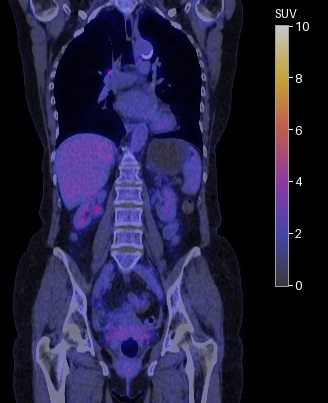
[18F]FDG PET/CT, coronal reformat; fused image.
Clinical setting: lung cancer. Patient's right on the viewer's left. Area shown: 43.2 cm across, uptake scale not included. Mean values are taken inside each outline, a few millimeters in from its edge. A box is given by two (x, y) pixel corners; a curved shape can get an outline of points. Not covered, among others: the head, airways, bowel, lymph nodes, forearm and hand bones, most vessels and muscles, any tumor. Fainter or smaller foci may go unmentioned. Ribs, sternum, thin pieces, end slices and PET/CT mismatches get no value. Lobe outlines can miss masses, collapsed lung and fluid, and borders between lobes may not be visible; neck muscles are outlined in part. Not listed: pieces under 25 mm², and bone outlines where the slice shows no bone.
The plane lies in the middle of the trunk.
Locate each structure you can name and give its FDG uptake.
Left adrenal: (145, 163)-(149, 170). Right adrenal: (112, 156)-(113, 168). Left kidney (155, 187)-(176, 220): mean SUV 2.3, similar to the liver. Right kidney outline (100, 189) (105, 191) (103, 200) (98, 200) (96, 196) (92, 199) (88, 209) (82, 216) (90, 217) (88, 224) (83, 228) (76, 228) (73, 224) (73, 216) (79, 204): mean SUV 2.7, similar to the liver. Liver, (55, 133)-(113, 209), mean SUV 2.7. Lower lobe of the left lung, (156, 99)-(202, 151), mean SUV 0.5, well below the liver. Lower lobe of the right lung (54, 90)-(124, 147): mean SUV 0.5, well below the liver. Middle lobe of the right lung at (87, 88)-(100, 93). The upper lobe of the left lung is at (139, 11)-(200, 102), mean SUV 0.4, well below the liver. Upper lobe of the right lung (53, 11)-(124, 93): mean SUV 0.5, well below the liver. Spleen, (181, 148)-(201, 194), mean SUV 2.2, below the liver. Stomach with its contents (147, 139)-(190, 173): mean SUV 0.7, well below the liver. Heart muscle (150, 107)-(176, 132): mean SUV 1.9, below the liver. Left atrium (117, 90)-(157, 119): mean SUV 1.8, below the liver. Left ventricle: (154, 114)-(161, 123). Aorta, (130, 124)-(146, 151) and (134, 41)-(151, 55), mean SUV 2.1, below the liver. The left iliac vein is at outline (137, 262) (146, 266) (160, 285) (160, 299) (156, 297) (155, 292) (147, 281) (134, 271) (133, 266), mean SUV 1.9, below the liver. Right iliac vein outline (109, 261) (111, 261) (113, 267) (106, 280) (102, 283) (97, 295) (93, 295) (93, 285) (100, 276) (105, 264): mean SUV 1.9, below the liver. Pulmonary artery, (104, 73)-(136, 91) and (139, 62)-(149, 74), mean SUV 1.6, below the liver. The left gluteus medius is at (185, 257)-(220, 335), mean SUV 0.9. The right gluteus medius is at (34, 255)-(64, 338), mean SUV 0.9. The left gluteus minimus is at outline (183, 289) (202, 328) (202, 335) (198, 335) (195, 331) (183, 305), mean SUV 1.1. The right gluteus minimus is at outline (67, 292) (69, 292) (69, 305) (66, 316) (64, 317) (59, 333) (51, 335) (59, 320) (60, 311) (65, 303). Left psoas muscle, (142, 189)-(161, 267), mean SUV 1.0. Left iliacus muscle at (165, 261)-(181, 286). Right psoas muscle (92, 191)-(113, 271): mean SUV 1.1. Right iliacus muscle (69, 259)-(88, 291): mean SUV 0.9. Left iliac bone and acetabulum outline (195, 246) (199, 247) (199, 254) (183, 268) (179, 283) (180, 299) (193, 331) (178, 335) (176, 337) (177, 350) (165, 351) (161, 355) (163, 339) (169, 320) (167, 291) (179, 275) (189, 251): mean SUV 1.1. The left ischiopubic ramus and ischium are at (147, 360)-(155, 376). Right iliac bone and acetabulum outline (53, 247) (59, 247) (63, 251) (72, 276) (85, 296) (85, 318) (94, 353) (87, 350) (78, 350) (79, 337) (75, 333) (67, 333) (63, 329) (73, 289) (65, 264) (53, 254): mean SUV 1.1. Right ischiopubic ramus: (100, 362)-(108, 374). The left clavicle is at (169, 7)-(174, 16). Right clavicle at (79, 11)-(85, 18). Left femur, (174, 330)-(216, 402), mean SUV 0.7. Right femur (35, 330)-(80, 402): mean SUV 0.7. Left humerus (195, 0)-(223, 21): mean SUV 0.6. Right humerus, (30, 0)-(57, 21), mean SUV 0.7. The left scapula is at (184, 2)-(190, 10). Right scapula at (63, 4)-(68, 12). Vertebrae (parts of 7 levels), (115, 0)-(135, 10) and (121, 154)-(137, 164) and (115, 167)-(141, 183) and (114, 187)-(141, 203) and (114, 208)-(141, 224) and (112, 229)-(141, 248) and (111, 251)-(141, 271), mean SUV 2.0. The right ribs are at (89, 7)-(99, 20) and (74, 28)-(82, 36) and (62, 45)-(66, 53) and (54, 62)-(57, 66) and (51, 71)-(54, 78) and (48, 82)-(52, 89) and (51, 97)-(54, 104) and (54, 111)-(57, 119) and (55, 127)-(58, 138) and (51, 152)-(54, 160) and (53, 174)-(55, 185) and (57, 199)-(59, 205). The left ribs are at (156, 9)-(163, 18) and (171, 22)-(180, 29) and (187, 36)-(193, 42) and (196, 49)-(200, 57) and (199, 62)-(202, 66) and (201, 73)-(205, 80) and (201, 86)-(204, 96) and (200, 103)-(202, 111) and (199, 122)-(202, 132) and (203, 146)-(205, 156) and (203, 172)-(205, 181) and (198, 197)-(200, 203).